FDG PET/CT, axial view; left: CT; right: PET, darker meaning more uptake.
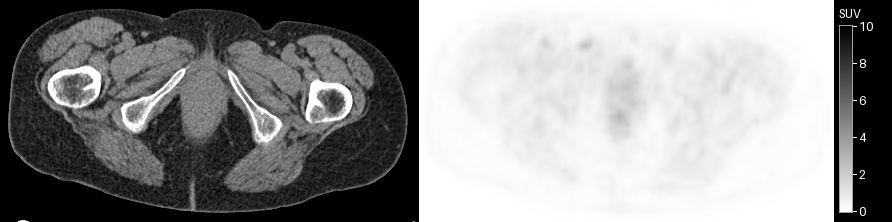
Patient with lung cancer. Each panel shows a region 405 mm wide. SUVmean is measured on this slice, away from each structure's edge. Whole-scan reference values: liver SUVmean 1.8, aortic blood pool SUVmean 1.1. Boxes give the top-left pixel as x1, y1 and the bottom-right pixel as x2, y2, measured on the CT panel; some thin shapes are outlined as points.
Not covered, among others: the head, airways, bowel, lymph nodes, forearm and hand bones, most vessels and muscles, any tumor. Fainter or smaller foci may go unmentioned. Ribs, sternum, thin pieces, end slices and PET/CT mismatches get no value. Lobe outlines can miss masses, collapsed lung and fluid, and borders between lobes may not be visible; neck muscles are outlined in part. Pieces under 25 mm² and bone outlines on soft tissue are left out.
The slice passes through the pelvis.
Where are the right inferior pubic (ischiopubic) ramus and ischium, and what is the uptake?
Outline 183,68 181,79 150,109 141,130 129,130 123,122 122,106 155,94; SUVmean 0.8.
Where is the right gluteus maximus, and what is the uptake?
At x1=76 y1=122 x2=162 y2=182; SUVmean 0.6.
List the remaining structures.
Left femur: x1=305 y1=80 x2=352 y2=122; SUVmean 0.6
Left iliopsoas: x1=305 y1=72 x2=315 y2=82
Left gluteus maximus: x1=228 y1=137 x2=313 y2=190; SUVmean 0.7
Right femur: x1=48 y1=66 x2=100 y2=108; SUVmean 0.5
Right iliopsoas: x1=91 y1=54 x2=105 y2=70
Left inferior pubic (ischiopubic) ramus and ischium: outline 228,69 236,75 252,101 281,122 270,141 259,142 254,138 253,120 229,82; SUVmean 0.8